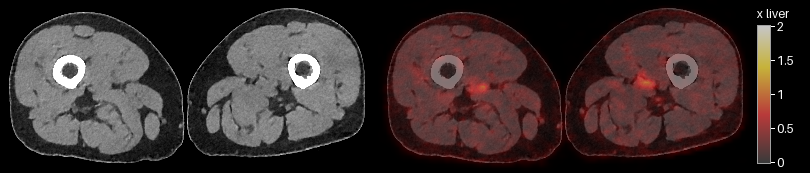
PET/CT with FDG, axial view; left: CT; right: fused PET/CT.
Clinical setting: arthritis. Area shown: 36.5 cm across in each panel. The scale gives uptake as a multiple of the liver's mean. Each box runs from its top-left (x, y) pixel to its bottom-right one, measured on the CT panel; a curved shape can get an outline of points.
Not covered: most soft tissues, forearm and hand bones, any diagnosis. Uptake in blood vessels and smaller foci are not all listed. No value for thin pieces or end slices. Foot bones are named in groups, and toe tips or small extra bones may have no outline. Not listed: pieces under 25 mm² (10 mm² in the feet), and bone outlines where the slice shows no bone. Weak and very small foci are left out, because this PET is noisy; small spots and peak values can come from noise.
Thighs.
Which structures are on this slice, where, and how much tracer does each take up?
| Structure | Location | Uptake |
|---|---|---|
| left femur | (289, 53) to (320, 87) | about 0.1 x liver |
| right femur | (52, 53) to (85, 87) | about 0.1 x liver |